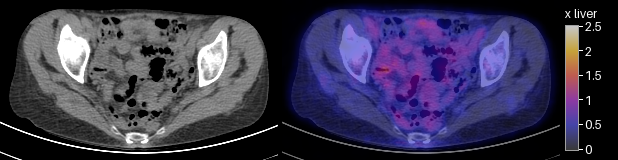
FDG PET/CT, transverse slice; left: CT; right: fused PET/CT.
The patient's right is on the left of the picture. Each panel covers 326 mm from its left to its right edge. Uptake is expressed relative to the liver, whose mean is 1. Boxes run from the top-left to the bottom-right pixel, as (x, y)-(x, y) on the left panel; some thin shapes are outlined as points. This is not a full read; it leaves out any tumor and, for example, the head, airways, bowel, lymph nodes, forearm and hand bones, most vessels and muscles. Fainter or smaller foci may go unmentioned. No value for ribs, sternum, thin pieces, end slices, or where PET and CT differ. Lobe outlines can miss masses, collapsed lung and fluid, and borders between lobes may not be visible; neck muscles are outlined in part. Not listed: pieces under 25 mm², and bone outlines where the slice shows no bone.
Pelvic level.
[{"structure": "left external iliac or femoral artery", "location": "(192, 29)-(200, 40)"}, {"structure": "right external iliac or femoral artery", "location": "(82, 18)-(90, 26)"}, {"structure": "left external iliac or femoral vein", "location": "(186, 39)-(195, 56)"}, {"structure": "right external iliac or femoral vein", "location": "(89, 26)-(95, 40)"}, {"structure": "left gluteus maximus", "location": "outline (251, 79) (253, 81) (248, 90) (231, 108) (179, 129) (171, 128) (173, 119) (181, 112) (221, 90)", "uptake": "about 0.3 x liver"}, {"structure": "right gluteus maximus", "location": "outline (36, 75) (45, 77) (80, 97) (107, 121) (112, 133) (74, 118) (60, 109) (41, 89)", "uptake": "about 0.4 x liver"}, {"structure": "left gluteus medius", "location": "(223, 29)-(260, 85)", "uptake": "about 0.2 x liver"}, {"structure": "right gluteus medius", "location": "(23, 25)-(50, 77)", "uptake": "about 0.3 x liver"}, {"structure": "left gluteus minimus", "location": "(218, 31)-(239, 82)", "uptake": "about 0.3 x liver"}, {"structure": "right gluteus minimus", "location": "(42, 28)-(63, 71)", "uptake": "about 0.4 x liver"}, {"structure": "left iliopsoas muscle", "location": "(197, 19)-(228, 46)", "uptake": "about 0.3 x liver"}, {"structure": "right iliopsoas muscle", "location": "(59, 13)-(89, 38)", "uptake": "about 0.5 x liver"}, {"structure": "left iliac bone and acetabulum", "location": "(198, 31)-(226, 86)", "uptake": "about 0.6 x liver"}, {"structure": "right iliac bone and acetabulum", "location": "(58, 25)-(89, 82)", "uptake": "about 0.6 x liver"}, {"structure": "sacrum", "location": "(125, 133)-(148, 142) and (112, 127)-(120, 134) and (156, 128)-(163, 133)"}]